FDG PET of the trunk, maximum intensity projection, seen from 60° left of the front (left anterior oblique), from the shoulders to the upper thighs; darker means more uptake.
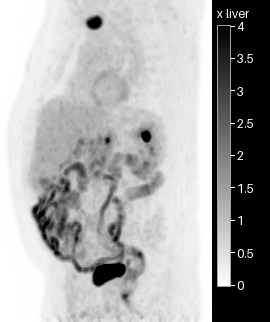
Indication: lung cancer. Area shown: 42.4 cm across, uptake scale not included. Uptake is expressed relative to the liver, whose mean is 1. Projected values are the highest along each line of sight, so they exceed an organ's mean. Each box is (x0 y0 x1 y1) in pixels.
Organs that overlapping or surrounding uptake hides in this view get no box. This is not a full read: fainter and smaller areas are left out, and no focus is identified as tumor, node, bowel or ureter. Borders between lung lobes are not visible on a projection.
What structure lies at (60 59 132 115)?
Heart, peak uptake 1.6 times the liver's mean.
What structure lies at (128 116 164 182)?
Left kidney, peak above 4 times the liver's mean, the top of the scale.
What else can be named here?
Liver: (23 96 115 202); projected value about 1.2 x the liver's mean
Urinary bladder: (74 249 138 287); peak above 4 times the liver's mean, the top of the scale
Right kidney: (81 121 119 190); peak above 4 times the liver's mean, the top of the scale
There is a focus of increased uptake in the right lung field, in or next to the right upper lobe (peak above 4 times the liver's mean, the top of the scale), at (84 14 105 29).
Further increased uptake at (98 184 116 217), (110 212 122 242), (129 246 144 262) and (138 184 151 195) (highest among them: peak above 4 times the liver's mean, the top of the scale) lies outside the named organs, though on this projection it may overlap them. There is also increased uptake at (30 179 76 260) and (63 161 87 179) on this projection (highest among them: peak above 4 times the liver's mean, the top of the scale).